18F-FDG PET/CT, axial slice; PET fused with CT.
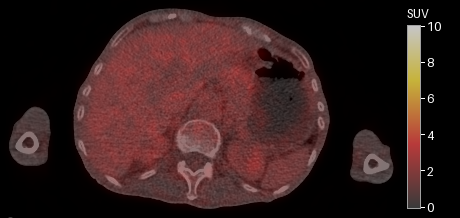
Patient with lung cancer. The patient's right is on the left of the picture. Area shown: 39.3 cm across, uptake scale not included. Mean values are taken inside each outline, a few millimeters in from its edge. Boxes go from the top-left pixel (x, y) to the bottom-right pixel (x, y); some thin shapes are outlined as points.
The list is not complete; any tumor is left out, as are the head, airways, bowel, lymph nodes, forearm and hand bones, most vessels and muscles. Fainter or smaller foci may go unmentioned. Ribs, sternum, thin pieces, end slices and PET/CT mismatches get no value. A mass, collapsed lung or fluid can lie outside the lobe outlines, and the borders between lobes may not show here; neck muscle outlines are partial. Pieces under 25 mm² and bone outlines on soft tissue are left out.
The slice passes through the abdomen.
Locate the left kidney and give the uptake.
At (229, 143) to (263, 178); SUVmean about 2.0.
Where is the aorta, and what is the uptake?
At (198, 99) to (220, 118); SUVmean about 1.7.
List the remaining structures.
Inferior vena cava: (173, 97) to (191, 111)
Vertebrae (parts of two levels): (176, 120) to (220, 158) and (176, 160) to (185, 172) and (204, 162) to (212, 178) and (180, 168) to (206, 198); SUVmean about 1.6
Right adrenal gland: (170, 109) to (185, 124)
Right ribs: (112, 31) to (123, 44) and (95, 63) to (102, 73) and (83, 86) to (89, 95) and (78, 106) to (83, 118) and (78, 140) to (85, 153) and (141, 171) to (154, 178) and (106, 176) to (118, 184)
Left deep back muscles: (200, 177) to (246, 204); SUVmean about 0.8
Right kidney: (138, 137) to (168, 161)
Right humerus: (16, 131) to (38, 153); SUVmean about 0.7
Spleen: (263, 146) to (308, 187); SUVmean about 1.5
Left ribs: (294, 51) to (308, 65) and (312, 79) to (317, 90) and (318, 102) to (323, 110) and (318, 117) to (323, 127) and (309, 149) to (316, 164) and (244, 185) to (257, 192) and (275, 186) to (288, 192)
Right deep back muscles: (140, 174) to (185, 196); SUVmean about 0.7
Stomach: (235, 51) to (314, 151); SUVmean about 0.8
Left humerus: (364, 153) to (388, 173); SUVmean about 0.5
Liver: (84, 26) to (257, 176); SUVmean about 1.8
Left adrenal gland: (224, 117) to (231, 131)